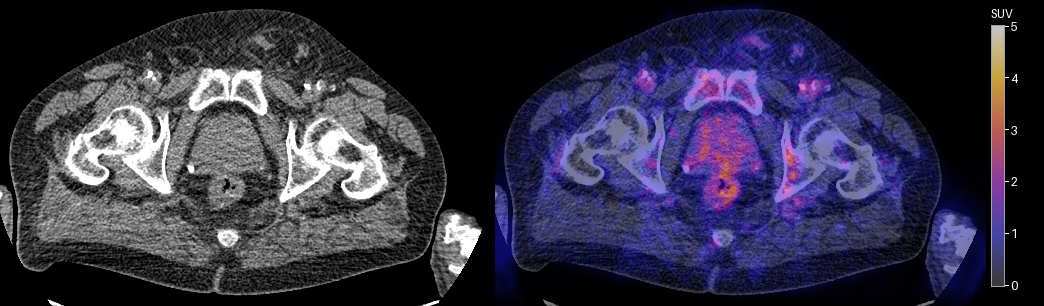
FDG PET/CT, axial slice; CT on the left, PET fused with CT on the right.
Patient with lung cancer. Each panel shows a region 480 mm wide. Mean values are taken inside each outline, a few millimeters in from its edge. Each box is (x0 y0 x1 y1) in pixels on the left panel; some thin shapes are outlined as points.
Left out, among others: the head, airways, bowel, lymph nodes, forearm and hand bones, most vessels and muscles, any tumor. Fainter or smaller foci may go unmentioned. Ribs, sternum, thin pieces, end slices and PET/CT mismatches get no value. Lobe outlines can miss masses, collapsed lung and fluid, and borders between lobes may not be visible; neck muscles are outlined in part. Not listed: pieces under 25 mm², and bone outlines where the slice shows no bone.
Pelvis.
Left femoral vein at (303 87 319 100). The right femoral vein is at (148 78 159 88). Left gluteus maximus (245 196 404 266): SUVmean 0.5. The right gluteus maximus is at (43 185 205 265), SUVmean 0.5. Left iliopsoas, (325 93 365 135), SUVmean 0.7. Right iliopsoas, (102 81 138 101), SUVmean 0.6. The left hip bone around the acetabulum is at (280 121 329 202), SUVmean 1.5. The left pubic bone is at (230 71 266 113), SUVmean 1.5. The right hip bone around the acetabulum is at (123 109 170 193), SUVmean 1.0. Right pubic bone, (189 68 228 110), SUVmean 1.8. The coccyx or lowest sacrum is at (218 229 237 246), SUVmean 0.7. Left femur, (302 117 386 198), SUVmean 0.7. Right femur (66 105 152 184): SUVmean 0.5.